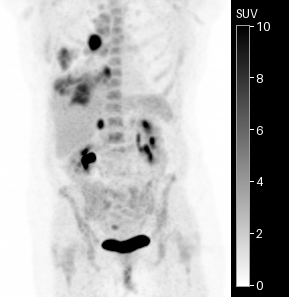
FDG PET of the trunk, maximum intensity projection, seen from the front, shoulders to thighs, in inverted gray scale.
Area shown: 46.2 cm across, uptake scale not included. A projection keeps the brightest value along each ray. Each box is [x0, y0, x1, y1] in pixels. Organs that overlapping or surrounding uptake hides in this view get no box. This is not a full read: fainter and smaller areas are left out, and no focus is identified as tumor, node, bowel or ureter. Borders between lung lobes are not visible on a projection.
[{"structure": "liver", "location": "[49, 82, 136, 159]", "uptake": "projected value about SUV 2.5"}, {"structure": "spleen", "location": "[134, 92, 175, 123]", "uptake": "projected value about SUV 2.5"}, {"structure": "left kidney", "location": "[129, 115, 166, 168]", "uptake": "peak above SUV 10, the top of the scale"}, {"structure": "right kidney", "location": "[62, 139, 100, 182]", "uptake": "peak above SUV 10, the top of the scale"}, {"structure": "urinary bladder", "location": "[99, 230, 150, 257]", "uptake": "peak above SUV 10, the top of the scale"}]
An area of increased uptake lies in the chest, right of the midline, covering [82, 13, 111, 57]; peak above SUV 10, the top of the scale. A focus of increased uptake lies over the right adrenal gland, at [95, 118, 105, 130]; peak above SUV 10, the top of the scale. Increased uptake in the chest covers [52, 64, 112, 107] (peak SUV 9.7 in this picture). There is a focus of increased uptake in the chest, right of the midline (peak SUV 7.2 in this picture), at [56, 47, 74, 71]. There is a focus of increased uptake in the region below the hip bones, left of the midline (peak SUV 5.6 in this picture), at [123, 269, 130, 284]. A focus of increased uptake lies in the chest, near the midline, at [113, 16, 117, 20]; peak SUV 3.8 in this picture.
Further areas of uptake project over the abdomen or pelvis at [110, 224, 117, 230]; peak SUV 5.7 in this picture.